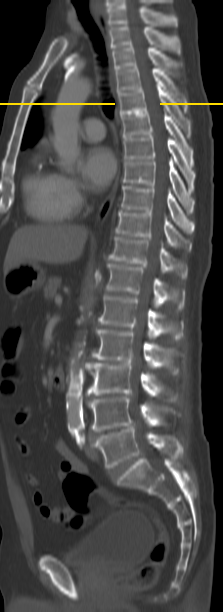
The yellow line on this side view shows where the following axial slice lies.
The line crosses the T5 vertebral body.
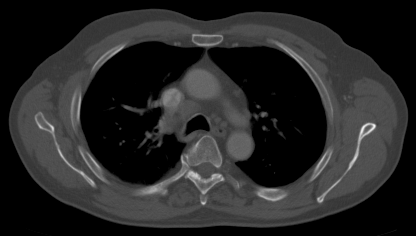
CT, axial slice, bone window.
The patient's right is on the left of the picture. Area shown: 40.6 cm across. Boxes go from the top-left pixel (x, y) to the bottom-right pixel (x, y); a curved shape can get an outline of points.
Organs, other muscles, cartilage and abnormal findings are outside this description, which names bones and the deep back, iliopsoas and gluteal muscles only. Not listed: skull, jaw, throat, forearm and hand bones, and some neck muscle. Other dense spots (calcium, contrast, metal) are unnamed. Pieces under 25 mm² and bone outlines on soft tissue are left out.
The part of T4 is at (200, 196) to (207, 204). T5 vertebra: (186, 134) to (222, 167) and (185, 173) to (239, 195). The left 3rd rib is at outline (275, 42) (297, 54) (316, 73) (330, 99) (333, 110) (331, 117) (308, 71). The left 4th rib is at (309, 148) to (331, 181). The left 5th rib is at (255, 188) to (287, 200). Right 3rd rib: (91, 45) to (123, 72). Right 4th rib at (71, 90) to (80, 130). Right 5th rib at (80, 147) to (108, 183). Right 6th rib: outline (183, 161) (187, 164) (185, 173) (171, 182) (164, 193) (140, 194) (138, 192) (175, 175) (180, 170). The sternum is at (192, 34) to (223, 45). Left scapula at outline (367, 122) (374, 123) (375, 128) (361, 140) (357, 158) (319, 202) (318, 197) (346, 170) (355, 153) (360, 128). The right scapula is at outline (39, 112) (53, 126) (55, 139) (63, 156) (74, 167) (83, 171) (94, 182) (95, 187) (60, 156) (51, 134) (41, 129) (35, 121) (35, 115). Left deep back muscles at (211, 185) to (242, 207). The right deep back muscles are at (168, 184) to (197, 206).